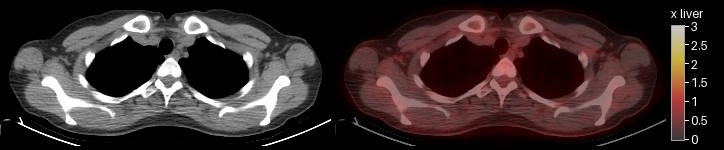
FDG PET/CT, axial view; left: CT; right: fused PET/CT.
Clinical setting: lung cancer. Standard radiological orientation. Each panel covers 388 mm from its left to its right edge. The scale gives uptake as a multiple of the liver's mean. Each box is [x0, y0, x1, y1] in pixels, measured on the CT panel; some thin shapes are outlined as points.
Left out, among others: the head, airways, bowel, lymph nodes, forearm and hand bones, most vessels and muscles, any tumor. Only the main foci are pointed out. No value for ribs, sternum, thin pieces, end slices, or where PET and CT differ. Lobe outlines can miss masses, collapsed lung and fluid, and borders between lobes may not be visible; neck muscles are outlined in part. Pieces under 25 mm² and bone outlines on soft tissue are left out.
Chest.
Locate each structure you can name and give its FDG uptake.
Structures:
Upper lobe of the left lung: [179, 38, 247, 98]; about 0.2 x liver
Upper lobe of the right lung: [86, 38, 163, 95]; about 0.2 x liver
Left paraspinal muscles: [171, 92, 195, 111]; about 0.3 x liver
Right paraspinal muscles: [138, 92, 162, 110]; about 0.3 x liver
Left clavicle: [185, 17, 207, 33]; about 0.6 x liver
Right clavicle: [124, 16, 149, 31]; about 0.5 x liver
Left scapula: outline 279,76 286,76 290,81 277,92 276,103 267,123 261,123 267,115 267,109 260,104 238,113 234,110 221,114 226,107 263,97; about 0.4 x liver
Right scapula: outline 46,76 54,77 69,96 102,105 112,115 95,106 75,106 68,111 75,123 68,123 55,91 42,84; about 0.4 x liver
Vertebrae (parts of two levels): [158, 58, 180, 76] and [156, 80, 162, 85] and [174, 82, 180, 85] and [157, 85, 181, 104] and [142, 88, 154, 96]; about 0.8 x liver
Right ribs: [111, 36, 125, 45] and [85, 53, 93, 66] and [79, 76, 87, 86] and outline 153,78 141,93 118,102 105,101 96,95 99,93 120,98
Left ribs: [207, 35, 223, 47] and [244, 53, 252, 67] and [241, 81, 252, 95] and [195, 93, 218, 105]